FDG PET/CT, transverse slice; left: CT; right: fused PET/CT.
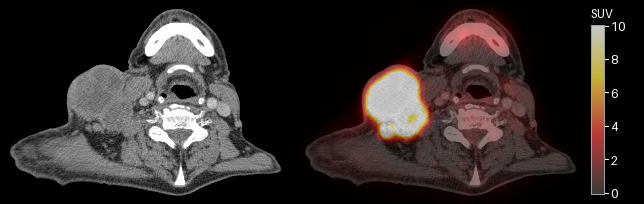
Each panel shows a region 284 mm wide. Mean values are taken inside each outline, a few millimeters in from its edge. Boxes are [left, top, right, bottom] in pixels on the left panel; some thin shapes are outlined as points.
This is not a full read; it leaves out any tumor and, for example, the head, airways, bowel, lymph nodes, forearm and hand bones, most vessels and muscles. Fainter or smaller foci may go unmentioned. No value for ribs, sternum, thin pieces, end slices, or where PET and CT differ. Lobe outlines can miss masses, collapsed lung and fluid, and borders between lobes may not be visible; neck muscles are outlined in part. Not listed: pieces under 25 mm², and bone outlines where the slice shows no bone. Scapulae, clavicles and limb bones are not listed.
Level of the lower cervical spine.
Outlined structures:
- Left paraspinal muscles (part): [188, 144, 212, 170]; mean SUV 0.5
- Right paraspinal muscles (part): [141, 146, 171, 171]; mean SUV 0.4
- Cervical vertebrae (parts of two levels): [148, 104, 203, 130] and [201, 120, 211, 125] and [148, 126, 167, 136] and [184, 129, 207, 146] and [152, 135, 172, 146] and [175, 167, 184, 185]; mean SUV 1.5
An area of increased uptake lies at the level of the lower neck, far right of the midline, covering [67, 65, 134, 140]; peak above the display maximum of SUV 10. There is a focus of increased uptake at the level of the lower neck, over 4 cm in front of the spine, near the midline (SUV up to 3.3 here), at [162, 29, 174, 41]. A focus of increased uptake lies at the level of the lower neck, over 4 cm in front of the spine, at [194, 37, 206, 45]; SUV up to 2.8 here.